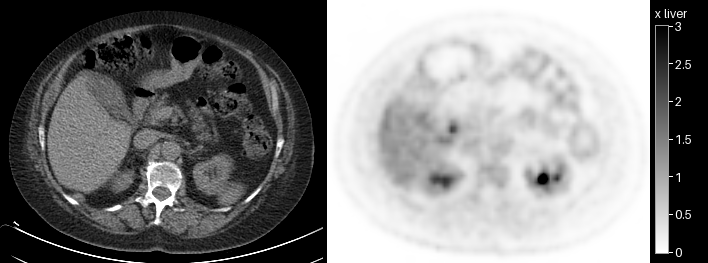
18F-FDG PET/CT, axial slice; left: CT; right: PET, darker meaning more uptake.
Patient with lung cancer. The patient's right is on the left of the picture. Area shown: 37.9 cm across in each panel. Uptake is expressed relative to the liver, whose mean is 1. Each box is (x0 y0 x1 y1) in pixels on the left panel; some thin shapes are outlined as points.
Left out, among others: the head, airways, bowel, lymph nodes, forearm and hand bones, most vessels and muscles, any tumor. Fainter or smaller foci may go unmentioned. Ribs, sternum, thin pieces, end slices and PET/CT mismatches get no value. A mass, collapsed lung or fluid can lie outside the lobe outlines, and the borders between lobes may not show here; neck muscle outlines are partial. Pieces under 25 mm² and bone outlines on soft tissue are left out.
Abdominal level.
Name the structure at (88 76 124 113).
Gallbladder, about 0.6 x liver.
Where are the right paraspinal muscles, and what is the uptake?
At (98 207 152 229); about 0.4 x liver.
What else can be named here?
Left ribs: (276 150 280 156) and (245 189 259 202) and (215 207 230 211)
IVC: (133 128 156 148); about 0.8 x liver
Stomach with its contents: (150 36 202 86); about 0.4 x liver
Vertebra: (136 163 181 223); about 0.9 x liver
Right kidney: (113 170 132 190)
Left kidney: (193 154 231 194); about 1.5 x liver
Pancreas: (145 96 167 123) and (192 112 211 140); about 0.5 x liver
Liver: (47 73 131 191); here 1.0 times the whole liver's mean away from the focus
Spleen: (219 185 243 204)
Left paraspinal muscles: (163 209 217 235); about 0.4 x liver
Right ribs: (39 134 43 148) and (63 195 77 204) and (106 205 121 210)
Portal or splenic vein: (160 108 169 116)
Aorta: (161 141 179 159); about 0.8 x liver
On PET there is increased uptake at (209 172 222 184) and (227 175 231 180), in or next to the left kidney (highest among them: peak above the display maximum of 3 x liver). Increased uptake in or close to the right kidney lies at (106 177 123 185); up to 2.4 x liver.
A focus of increased uptake lies in the liver, at (124 127 127 131); up to 2.3 x liver.